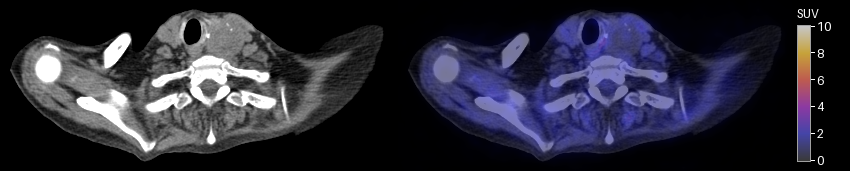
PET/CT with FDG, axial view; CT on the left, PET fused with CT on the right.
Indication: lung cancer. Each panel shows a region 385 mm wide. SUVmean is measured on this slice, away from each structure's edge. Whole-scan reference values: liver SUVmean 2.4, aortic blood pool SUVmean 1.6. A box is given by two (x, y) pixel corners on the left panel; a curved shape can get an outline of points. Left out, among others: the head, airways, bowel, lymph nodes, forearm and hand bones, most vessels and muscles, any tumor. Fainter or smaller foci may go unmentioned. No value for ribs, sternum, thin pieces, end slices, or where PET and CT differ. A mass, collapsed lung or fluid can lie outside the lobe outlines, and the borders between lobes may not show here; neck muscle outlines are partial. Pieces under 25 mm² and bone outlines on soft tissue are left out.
The slice passes through the thoracic inlet.
Structures:
- Right thyroid lobe: (174, 31)-(181, 45)
- Left deep back muscles: (216, 103)-(244, 132); SUVmean 1.7
- Right deep back muscles: (176, 103)-(205, 135); SUVmean 1.5
- Right clavicle: (99, 33)-(130, 69); SUVmean 0.8
- Right humerus: (34, 52)-(63, 85); SUVmean 0.9
- Right scapula: outline (115, 94) (126, 95) (122, 105) (125, 114) (119, 116) (142, 137) (147, 149) (102, 115) (83, 108) (76, 101) (82, 96) (107, 101) (109, 95) and (42, 44)-(58, 53); SUVmean 1.3
- Vertebrae (parts of three levels): (193, 56)-(222, 65) and (191, 69)-(225, 104) and (220, 86)-(229, 93) and (213, 89)-(225, 101) and (174, 93)-(190, 108) and (228, 93)-(245, 105) and (208, 133)-(215, 142); SUVmean 1.3
- Right ribs: (153, 73)-(183, 85) and (148, 94)-(177, 110)
- Left ribs: (229, 66)-(267, 81) and (240, 91)-(275, 107)